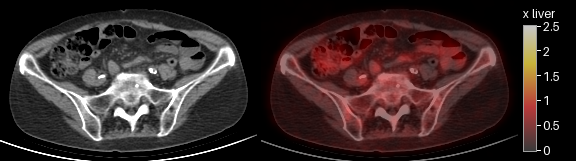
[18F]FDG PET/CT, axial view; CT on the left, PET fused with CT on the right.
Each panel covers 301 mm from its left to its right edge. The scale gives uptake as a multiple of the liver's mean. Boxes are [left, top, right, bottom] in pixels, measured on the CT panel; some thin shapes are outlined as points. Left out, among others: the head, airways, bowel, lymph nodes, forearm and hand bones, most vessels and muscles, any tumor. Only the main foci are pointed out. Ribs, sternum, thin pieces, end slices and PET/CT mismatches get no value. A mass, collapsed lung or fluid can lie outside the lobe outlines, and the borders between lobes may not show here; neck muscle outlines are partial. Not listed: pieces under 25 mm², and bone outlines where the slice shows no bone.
Pelvic level.
Left iliac artery: [148, 66, 156, 73]. Right iliac artery: [99, 74, 104, 78]. The left iliac vein is at [137, 69, 147, 76]. The right iliac vein is at [98, 79, 104, 84]. Left deep back muscles, [136, 118, 155, 137], mean uptake 0.3 times the liver's. The right deep back muscles are at [104, 121, 128, 138], mean uptake 0.3 times the liver's. The right gluteus maximus is at [64, 119, 80, 132]. Left gluteus medius outline 223,68 227,69 223,79 187,113 181,115 182,105 190,92: mean uptake 0.2 times the liver's. Right gluteus medius, outline 27,75 38,79 66,98 77,111 79,120 75,120 44,97 29,82, mean uptake 0.3 times the liver's. Left psoas: [158, 64, 178, 78]. The left iliacus is at [175, 74, 198, 86]. The right psoas is at [83, 70, 97, 84]. The right iliacus is at [57, 82, 83, 93]. The left ilium is at outline 224,47 231,50 233,64 207,76 191,88 179,106 171,129 160,136 161,116 174,91 206,72, mean uptake 0.4 times the liver's. Right ilium outline 26,53 32,56 39,70 48,79 85,97 87,108 100,124 99,140 93,139 83,129 78,110 69,97 39,78 20,71 19,62: mean uptake 0.4 times the liver's. The sacrum is at [86, 74, 173, 113] and outline 142,105 146,105 147,112 137,118 133,129 126,119 119,115 114,115 115,110 121,108 126,114 133,116, mean uptake 0.5 times the liver's.